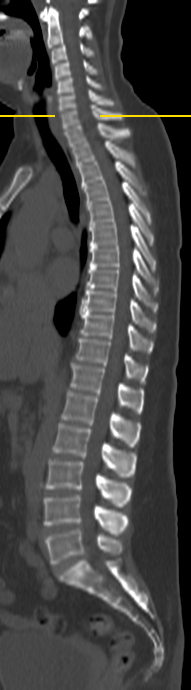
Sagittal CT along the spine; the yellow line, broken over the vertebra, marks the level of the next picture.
Level: C7.
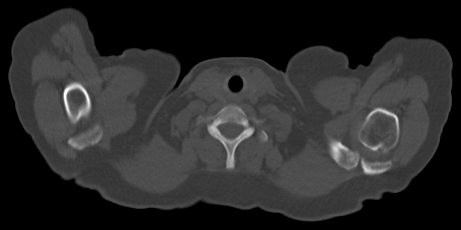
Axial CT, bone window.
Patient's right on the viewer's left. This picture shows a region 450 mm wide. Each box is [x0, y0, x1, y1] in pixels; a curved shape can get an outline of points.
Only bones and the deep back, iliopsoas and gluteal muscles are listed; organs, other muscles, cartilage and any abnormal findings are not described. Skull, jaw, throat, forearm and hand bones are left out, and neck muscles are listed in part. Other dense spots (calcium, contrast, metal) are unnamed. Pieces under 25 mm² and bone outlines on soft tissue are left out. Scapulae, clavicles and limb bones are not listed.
On this slice:
C7 vertebra: outline 226,106 242,109 248,117 248,125 254,128 251,135 235,146 232,167 227,167 226,148 210,135 207,123 196,124 199,116 212,117 and [252, 119, 263, 125]
Part of T1: [259, 131, 266, 141]
Left deep back muscles (part): [238, 140, 262, 168]
Right deep back muscles (part): [196, 137, 222, 164]